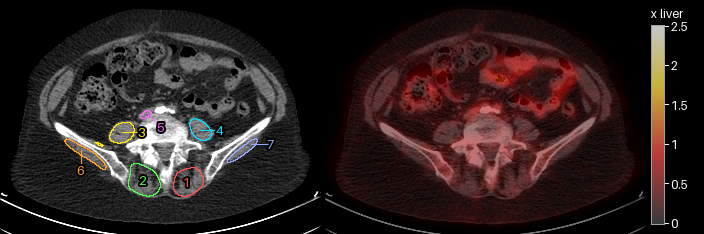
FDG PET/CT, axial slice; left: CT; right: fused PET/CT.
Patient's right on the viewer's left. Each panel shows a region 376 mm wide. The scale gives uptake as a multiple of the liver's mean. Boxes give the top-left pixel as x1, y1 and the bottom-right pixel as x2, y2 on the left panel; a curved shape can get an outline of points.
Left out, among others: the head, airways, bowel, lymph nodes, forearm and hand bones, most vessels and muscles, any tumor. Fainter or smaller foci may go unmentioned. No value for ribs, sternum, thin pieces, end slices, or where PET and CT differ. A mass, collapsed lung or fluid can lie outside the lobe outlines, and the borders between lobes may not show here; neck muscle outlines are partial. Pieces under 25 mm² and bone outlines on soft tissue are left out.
Level of the iliac crests.
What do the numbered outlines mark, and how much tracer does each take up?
1: left paraspinal muscles, about 0.3 x liver
2: right paraspinal muscles, about 0.3 x liver
3: right psoas and iliacus, about 0.2 x liver
4: left psoas muscle, about 0.3 x liver
5: right common iliac vein
6: right gluteus medius
7: left gluteus medius
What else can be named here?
Left common iliac artery: x1=166 y1=105 x2=175 y2=113
Right common iliac artery: x1=155 y1=104 x2=164 y2=112
Left iliac bone: outline 267,118 269,120 266,125 235,148 223,160 212,178 207,180 205,171 212,154; about 0.5 x liver
Right iliac bone: outline 56,124 99,148 113,152 127,170 124,182 111,174 109,166 99,155 60,133; about 0.5 x liver
Vertebra: outline 144,127 146,134 152,132 155,135 171,136 179,131 187,140 198,143 201,148 190,149 185,160 174,167 169,180 164,182 161,167 164,166 166,170 169,168 175,143 152,142 151,147 160,162 154,165 145,162 138,152 134,153 127,147 139,138 140,130